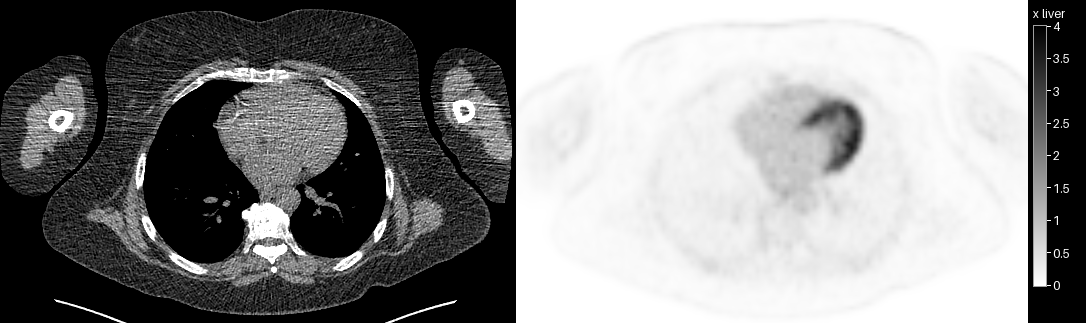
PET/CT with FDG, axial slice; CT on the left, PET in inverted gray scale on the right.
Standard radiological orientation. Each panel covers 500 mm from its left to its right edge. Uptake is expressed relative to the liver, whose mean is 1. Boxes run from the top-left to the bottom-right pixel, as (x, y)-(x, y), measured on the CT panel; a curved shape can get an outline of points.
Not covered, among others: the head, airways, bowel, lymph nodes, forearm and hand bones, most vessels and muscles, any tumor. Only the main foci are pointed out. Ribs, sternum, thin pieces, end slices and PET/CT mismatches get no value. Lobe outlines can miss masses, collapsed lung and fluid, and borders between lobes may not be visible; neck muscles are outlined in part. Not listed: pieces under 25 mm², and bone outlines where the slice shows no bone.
The slice passes through the chest.
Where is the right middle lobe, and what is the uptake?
At (146, 80)-(249, 178); mean uptake 0.2 times the liver's.
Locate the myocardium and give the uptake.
Outline (318, 100) (330, 101) (342, 110) (347, 121) (347, 137) (339, 156) (327, 168) (311, 173) (303, 164) (316, 163) (331, 151) (337, 139) (335, 118) (325, 109) (320, 109) (300, 128) (278, 126); mean uptake 2.7 times the liver's.
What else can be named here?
Right ribs: (174, 78)-(202, 102) and (137, 157)-(145, 188) and (143, 218)-(154, 240) and (244, 235)-(253, 250) and (171, 254)-(207, 273)
Left lower lobe: (290, 179)-(384, 256); mean uptake 0.3 times the liver's
Left humerus: (452, 100)-(474, 122); mean uptake 0.2 times the liver's
Aorta: (276, 188)-(300, 213); mean uptake 0.8 times the liver's
Left deep back muscles: (278, 255)-(313, 274); mean uptake 0.3 times the liver's
Sternum: (247, 69)-(276, 82)
Left ribs: (328, 81)-(360, 105) and (386, 169)-(393, 199) and (374, 220)-(385, 242) and (286, 235)-(304, 255) and (334, 252)-(360, 270)
Right atrium: (218, 109)-(263, 157); mean uptake 0.8 times the liver's
Right lower lobe: (144, 165)-(257, 262); mean uptake 0.3 times the liver's
Left upper lobe: (315, 90)-(384, 195); mean uptake 0.3 times the liver's
Right deep back muscles: (229, 255)-(267, 274); mean uptake 0.3 times the liver's
Right humerus: (48, 110)-(73, 132); mean uptake 0.3 times the liver's
Right ventricle: (246, 86)-(320, 129); mean uptake 0.9 times the liver's
Vertebrae (parts of three levels): (244, 205)-(288, 239) and (256, 244)-(284, 250) and (254, 247)-(287, 262) and (271, 266)-(276, 271); mean uptake 0.4 times the liver's
Left ventricle: (275, 110)-(336, 163); mean uptake 1.5 times the liver's
Left atrium: (244, 147)-(300, 185); mean uptake 0.9 times the liver's